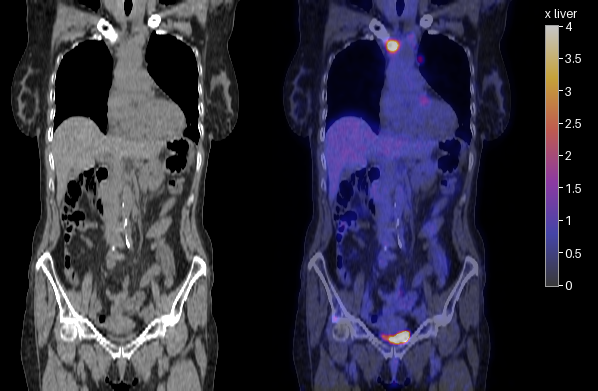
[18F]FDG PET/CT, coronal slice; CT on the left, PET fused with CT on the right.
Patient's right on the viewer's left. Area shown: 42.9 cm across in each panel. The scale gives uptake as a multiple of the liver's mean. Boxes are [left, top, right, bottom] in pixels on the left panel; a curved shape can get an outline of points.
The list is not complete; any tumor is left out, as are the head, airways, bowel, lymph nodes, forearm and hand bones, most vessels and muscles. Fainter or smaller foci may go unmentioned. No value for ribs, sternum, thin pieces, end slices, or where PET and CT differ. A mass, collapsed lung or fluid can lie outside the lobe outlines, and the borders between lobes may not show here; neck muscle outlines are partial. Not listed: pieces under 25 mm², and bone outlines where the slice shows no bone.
The plane lies in the front part of the trunk.
Urinary bladder, [108, 332, 135, 343], peak above 4 times the liver's mean, the top of the scale. The gallbladder is at [67, 169, 80, 180]. Liver, outline 72,116 83,116 84,119 91,119 102,131 103,135 123,138 124,141 161,144 159,152 156,155 152,155 151,159 147,159 146,155 124,155 117,165 111,165 110,162 107,162 105,155 95,155 92,168 70,169 69,174 66,175 66,190 60,202 57,202 53,135 58,125 64,122 65,119 71,119, here 1.0 times the whole liver's mean. The left lower lobe is at [184, 125, 199, 143]. The right lower lobe is at [54, 103, 80, 127]. Right middle lobe, [55, 78, 110, 121], mean uptake 0.2 times the liver's. Left upper lobe, [147, 31, 197, 124], mean uptake 0.1 times the liver's. Right upper lobe [56, 41, 112, 83]: mean uptake 0.2 times the liver's. Pancreas: [138, 166, 150, 184] and [114, 172, 120, 184]. Stomach, [144, 138, 193, 190], mean uptake 0.3 times the liver's. The left thyroid lobe is at [127, 3, 136, 21]. Right thyroid lobe at [118, 0, 126, 21]. Myocardium: outline 146,100 169,100 170,103 176,103 179,106 181,112 184,113 185,124 184,130 181,131 178,137 161,137 156,130 152,130 146,124 141,112. Right atrium [107, 91, 132, 124]: mean uptake 0.7 times the liver's. Left ventricle, [154, 106, 181, 134], mean uptake 0.6 times the liver's. Right ventricle [122, 109, 159, 137]: mean uptake 0.6 times the liver's. Aorta, [114, 50, 140, 99] and [122, 178, 132, 224], mean uptake 0.7 times the liver's. The left common iliac artery is at [125, 231, 132, 249]. Left external iliac artery: [149, 300, 153, 312]. Right iliac artery at [106, 244, 115, 259]. Right external iliac artery at [91, 291, 95, 306]. Left iliac vein: [115, 238, 126, 252]. Left external iliac or femoral vein: [145, 313, 153, 324]. Right external iliac or femoral vein at [89, 307, 94, 318]. Right iliac vein at [107, 238, 114, 243]. Main pulmonary artery [135, 72, 154, 99]: mean uptake 0.7 times the liver's. Left gluteus medius [195, 278, 205, 318]: mean uptake 0.2 times the liver's. Right gluteus medius, [34, 272, 45, 334], mean uptake 0.3 times the liver's. The left gluteus minimus is at [186, 285, 195, 324], mean uptake 0.2 times the liver's. The right gluteus minimus is at [47, 278, 55, 327], mean uptake 0.3 times the liver's. Left iliopsoas outline 184,278 184,284 181,285 180,290 174,297 170,309 167,310 165,315 157,315 155,312 153,282 160,294 170,294 171,291 175,291 182,284 and [165, 335, 184, 356]: mean uptake 0.3 times the liver's. Right iliopsoas [61, 275, 90, 315] and [60, 344, 74, 362]: mean uptake 0.3 times the liver's. The left ilium, acetabulum and pubic bone are at outline 194,256 199,256 199,259 205,263 205,274 199,274 195,281 192,282 186,294 186,299 182,303 179,318 171,318 165,325 164,334 161,334 160,337 148,337 147,340 143,340 133,350 129,359 126,356 122,356 122,347 130,344 131,341 137,341 151,322 159,319 160,316 170,315 174,300 186,284, mean uptake 0.4 times the liver's. Right ilium, acetabulum and pubic bone outline 43,253 49,253 56,281 66,299 69,300 74,312 91,322 95,331 99,332 105,341 110,341 116,347 120,347 120,356 111,356 111,353 105,349 103,344 99,343 98,340 94,340 93,337 78,337 76,327 73,327 72,324 67,324 66,321 60,321 59,303 50,278 40,265 37,268 38,260: mean uptake 0.5 times the liver's. The left clavicle is at [149, 16, 159, 27]. The right clavicle is at [97, 19, 116, 40]. Left femur at [171, 325, 174, 331]. Right femur, [61, 322, 77, 340], mean uptake 0.2 times the liver's. Right ribs: [93, 34, 99, 40] and [73, 44, 77, 46] and [57, 56, 61, 62] and [52, 75, 55, 80] and [51, 91, 54, 99] and [51, 109, 54, 118] and [48, 128, 52, 140] and [49, 153, 53, 168] and [49, 178, 52, 187]. Left ribs at [157, 31, 164, 33] and [176, 34, 182, 40] and [193, 47, 197, 55] and [198, 66, 201, 74] and [198, 84, 201, 93] and [198, 103, 203, 115] and [198, 125, 203, 137] and [197, 153, 200, 168].
A focus of increased uptake lies in the chest, near the midline, next to the right clavicle and the aorta, at [113, 38, 128, 52]; peak above 4 times the liver's mean, the top of the scale. There is a focus of increased uptake in the left lung field, in or next to the left upper lobe (peak uptake 1.8 times the liver's mean), at [146, 56, 149, 62].